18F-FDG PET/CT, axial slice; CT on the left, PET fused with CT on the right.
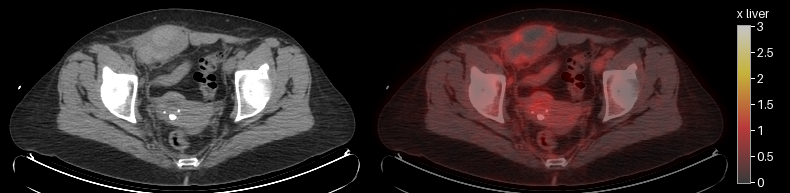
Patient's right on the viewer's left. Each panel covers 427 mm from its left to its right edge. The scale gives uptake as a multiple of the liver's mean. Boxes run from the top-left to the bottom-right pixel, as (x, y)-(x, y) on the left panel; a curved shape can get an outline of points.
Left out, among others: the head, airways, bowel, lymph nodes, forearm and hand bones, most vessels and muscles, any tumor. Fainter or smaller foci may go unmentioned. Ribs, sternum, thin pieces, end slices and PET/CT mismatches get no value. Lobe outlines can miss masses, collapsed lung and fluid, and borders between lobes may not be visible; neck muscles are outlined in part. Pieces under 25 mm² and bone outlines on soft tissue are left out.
The slice passes through the pelvis.
Outlined structures:
Left external iliac or femoral artery: (236, 51)-(244, 59)
Right external iliac or femoral artery: (125, 56)-(133, 63)
Left external iliac or femoral vein: (224, 57)-(235, 73)
Right external iliac or femoral vein: (131, 63)-(138, 69)
Left gluteus maximus: outline (303, 101) (311, 118) (306, 128) (253, 146) (228, 160) (214, 164) (208, 161) (211, 154) (227, 140); mean uptake 0.2 times the liver's
Right gluteus maximus: outline (63, 106) (99, 121) (161, 154) (167, 162) (166, 165) (157, 165) (101, 141) (64, 130) (59, 123); mean uptake 0.3 times the liver's
Left gluteus medius: (281, 55)-(306, 108); mean uptake 0.2 times the liver's
Right gluteus medius: (59, 64)-(87, 112); mean uptake 0.3 times the liver's
Left gluteus minimus: (270, 57)-(286, 105)
Right gluteus minimus: outline (86, 65) (91, 68) (92, 79) (107, 111) (91, 101) (82, 84) (81, 75); mean uptake 0.3 times the liver's
Left iliopsoas: (238, 43)-(272, 68); mean uptake 0.2 times the liver's
Right iliopsoas: (97, 48)-(130, 73); mean uptake 0.3 times the liver's
Left ilium and acetabulum: (235, 64)-(268, 120); mean uptake 0.4 times the liver's
Right ilium and acetabulum: (101, 67)-(136, 122); mean uptake 0.5 times the liver's
Coccyx or lowest sacrum: (177, 158)-(199, 166)
Left femur: (252, 86)-(262, 95)